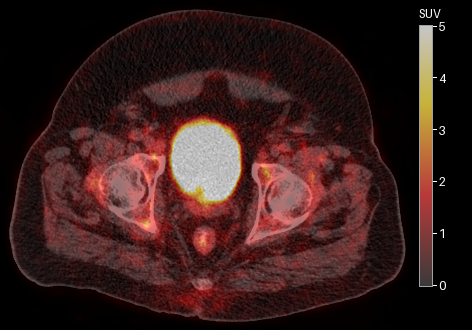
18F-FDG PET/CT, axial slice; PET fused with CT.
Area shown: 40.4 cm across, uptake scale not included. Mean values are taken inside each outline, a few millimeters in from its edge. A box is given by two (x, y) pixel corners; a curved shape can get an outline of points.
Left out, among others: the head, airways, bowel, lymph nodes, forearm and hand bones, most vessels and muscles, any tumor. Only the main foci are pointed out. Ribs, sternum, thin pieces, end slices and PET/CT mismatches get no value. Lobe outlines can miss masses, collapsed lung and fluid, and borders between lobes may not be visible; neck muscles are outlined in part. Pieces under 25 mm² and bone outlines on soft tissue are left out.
The slice passes through the pelvis.
| Structure | Location | Uptake |
|---|---|---|
| urinary bladder | (171, 119)-(240, 196) | peak over SUV 5, where the scale ends |
| left external iliac or femoral artery | (280, 142)-(291, 151) | - |
| right external iliac or femoral artery | (129, 129)-(142, 141) | - |
| left external iliac or femoral vein | (270, 145)-(280, 156) | - |
| right external iliac or femoral vein | (143, 136)-(157, 148) | - |
| left gluteus maximus | (230, 234)-(363, 290) | SUVmean about 0.6 |
| right gluteus maximus | (47, 220)-(173, 284) | SUVmean about 0.6 |
| left gluteus medius | (323, 208)-(360, 239) | SUVmean about 0.5 |
| right gluteus medius | (46, 179)-(83, 219) | SUVmean about 0.6 |
| left gluteus minimus | outline (335, 188) (339, 188) (339, 196) (333, 207) (323, 218) (314, 222) (318, 212) | - |
| right gluteus minimus | (75, 192)-(89, 207) | - |
| left iliopsoas | (286, 148)-(330, 170) | SUVmean about 1.2 |
| right iliopsoas | (92, 134)-(125, 153) | SUVmean about 0.8 |
| left hip bone around the acetabulum | (246, 162)-(306, 244) | SUVmean about 1.4 |
| right hip bone around the acetabulum | (112, 152)-(165, 233) | SUVmean about 1.4 |
| coccyx or lowest sacrum | (194, 279)-(211, 288) | - |
| left femur | (267, 176)-(313, 219) | SUVmean about 0.9 |
| right femur | (98, 160)-(144, 208) | SUVmean about 0.8 |